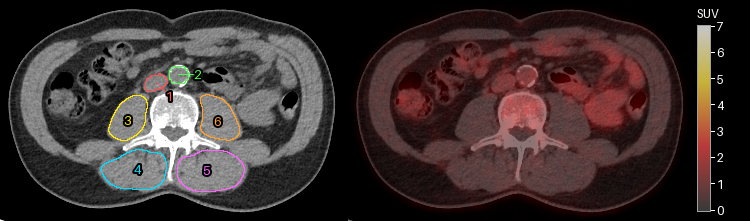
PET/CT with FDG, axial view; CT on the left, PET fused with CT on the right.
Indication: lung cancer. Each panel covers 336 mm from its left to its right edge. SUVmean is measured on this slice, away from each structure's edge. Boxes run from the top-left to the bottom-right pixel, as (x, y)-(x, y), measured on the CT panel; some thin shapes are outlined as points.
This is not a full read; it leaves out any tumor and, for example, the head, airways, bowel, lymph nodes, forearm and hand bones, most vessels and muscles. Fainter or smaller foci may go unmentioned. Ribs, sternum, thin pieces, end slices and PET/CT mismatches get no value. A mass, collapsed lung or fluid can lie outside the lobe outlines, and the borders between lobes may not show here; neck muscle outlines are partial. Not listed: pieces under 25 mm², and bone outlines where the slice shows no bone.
Abdomen.
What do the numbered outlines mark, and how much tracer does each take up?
1: IVC, mean SUV 1.3
2: aorta, mean SUV 1.3
3: right psoas muscle, mean SUV 0.5
4: right paraspinal muscles, mean SUV 0.5
5: left paraspinal muscles, mean SUV 0.5
6: left psoas muscle, mean SUV 0.6
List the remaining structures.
Vertebra: outline (172, 92) (188, 95) (194, 100) (198, 115) (193, 132) (219, 147) (199, 143) (187, 150) (178, 146) (168, 174) (171, 158) (168, 146) (147, 143) (128, 149) (123, 149) (123, 146) (151, 131) (152, 102) (156, 97); mean SUV 1.6